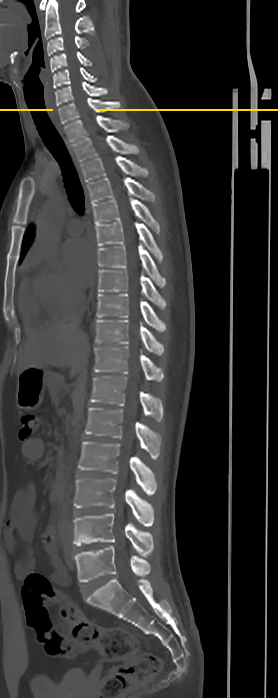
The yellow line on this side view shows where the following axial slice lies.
The line crosses the C7 vertebral body.
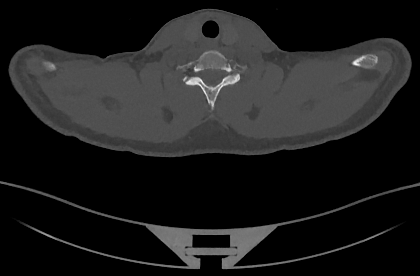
Axial CT, bone window.
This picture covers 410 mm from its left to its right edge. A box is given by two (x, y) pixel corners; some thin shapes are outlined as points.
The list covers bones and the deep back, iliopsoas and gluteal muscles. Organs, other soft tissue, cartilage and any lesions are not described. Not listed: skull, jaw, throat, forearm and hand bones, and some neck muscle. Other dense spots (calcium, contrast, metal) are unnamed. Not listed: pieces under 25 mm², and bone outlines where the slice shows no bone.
C7 at (184, 51)-(241, 71) and outline (224, 78) (238, 78) (238, 82) (234, 83) (232, 87) (228, 85) (222, 88) (212, 99) (205, 96) (204, 92) (195, 85) (190, 85) (191, 81) (201, 81) (208, 89) (213, 89). Part of T1: (174, 75)-(198, 85) and (225, 74)-(238, 77). Left clavicle at (342, 52)-(378, 68). Right clavicle at (38, 57)-(64, 71). The left paraspinal muscles (part) are at (218, 89)-(246, 120). Right paraspinal muscles (part) at (175, 89)-(203, 118).